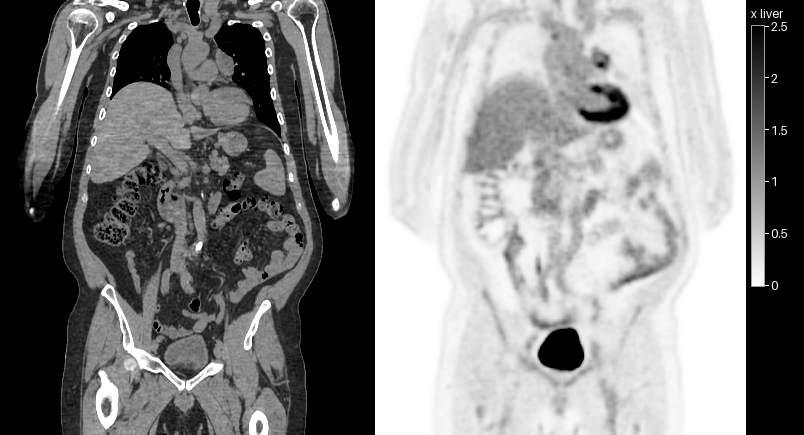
[18F]FDG PET/CT, coronal reformat; CT on the left, PET in inverted gray scale on the right.
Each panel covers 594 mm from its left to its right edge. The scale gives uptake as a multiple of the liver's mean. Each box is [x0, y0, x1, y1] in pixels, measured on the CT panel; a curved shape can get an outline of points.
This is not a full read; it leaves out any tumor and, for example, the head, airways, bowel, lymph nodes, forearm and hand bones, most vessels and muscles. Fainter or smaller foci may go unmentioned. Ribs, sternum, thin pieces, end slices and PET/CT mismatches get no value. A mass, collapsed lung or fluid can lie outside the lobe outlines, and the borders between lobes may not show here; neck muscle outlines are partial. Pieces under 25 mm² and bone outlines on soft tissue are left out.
The plane lies in the middle of the trunk.
On this slice:
Urinary bladder: [164, 335, 207, 370]; peak above 2.5 times the liver's mean, the top of the scale
Liver: [91, 83, 215, 184]; here 1.0 times the whole liver's mean
Right lower lobe: [110, 94, 114, 97]
Right middle lobe: [113, 67, 168, 93]; mean uptake 0.5 times the liver's
Left upper lobe: [215, 25, 279, 134]; mean uptake 0.2 times the liver's
Right upper lobe: [117, 23, 172, 72]; mean uptake 0.2 times the liver's
Pancreas: [215, 160, 228, 176] and [179, 179, 187, 186]; mean uptake 0.7 times the liver's
Spleen: [253, 151, 284, 195]; mean uptake 0.7 times the liver's
Stomach: [217, 133, 247, 156]; mean uptake 0.8 times the liver's
Myocardium: outline 221,85 233,85 241,88 249,98 249,113 243,121 232,123 231,125 222,125 221,123 209,121 207,114 213,119 225,120 233,119 242,110 241,98 235,91 215,91; mean uptake 2.1 times the liver's
Left atrium: [203, 92, 212, 112]
Right atrium: [176, 91, 196, 115]; mean uptake 0.9 times the liver's
Left ventricle: [208, 91, 241, 119] and [204, 94, 208, 100]; mean uptake 1.6 times the liver's
Aorta: [182, 42, 208, 72] and [192, 198, 204, 245] and [191, 86, 205, 102]; mean uptake 0.9 times the liver's
Left iliac artery: [214, 296, 223, 323] and [189, 286, 195, 292]
Left external iliac artery: [216, 338, 222, 346]
Right iliac artery: [162, 269, 168, 293]; mean uptake 0.8 times the liver's
Right external iliac artery: [156, 334, 163, 342]
Left iliac vein: [180, 272, 190, 292]
Left external iliac or femoral vein: [214, 344, 221, 356]
Left common iliac vein: [179, 259, 184, 270]
Right common iliac vein: [170, 250, 178, 273]
Right external iliac or femoral vein: [150, 340, 158, 351]
Inferior vena cava: [174, 207, 185, 244] and [183, 116, 193, 125]; mean uptake 0.7 times the liver's
Portal and splenic vein: outline 146,135 166,141 168,147 175,152 183,164 183,167 174,165 161,150 146,140 and [210, 163, 214, 169]; mean uptake 0.7 times the liver's
Pulmonary artery: [189, 62, 215, 78]; mean uptake 0.9 times the liver's
Left gluteus medius: [262, 327, 279, 355]
Right gluteus medius: [86, 306, 107, 365]; mean uptake 0.3 times the liver's
Left gluteus minimus: [255, 316, 268, 362]; mean uptake 0.3 times the liver's
Right gluteus minimus: [107, 302, 119, 348]; mean uptake 0.3 times the liver's
Left iliopsoas: [222, 306, 258, 402]; mean uptake 0.3 times the liver's
Right iliopsoas: [118, 275, 158, 349] and [119, 379, 128, 400]; mean uptake 0.3 times the liver's
Left pubic bone: outline 212,362 223,363 223,367 214,374 206,375 192,389 187,390 186,382; mean uptake 0.8 times the liver's
Left ilium: outline 266,299 269,300 270,305 261,313 251,337 249,349 244,349 245,335 255,320 263,300; mean uptake 0.5 times the liver's
Right ilium, acetabulum and pubic bone: outline 107,284 114,287 114,295 120,310 124,313 134,346 149,353 150,356 157,357 169,371 184,382 183,389 179,390 163,372 140,368 136,357 127,352 122,345 124,334 121,331 120,319 115,306 101,293; mean uptake 0.7 times the liver's
Left clavicle: [249, 0, 261, 5]
Right clavicle: [91, 0, 127, 9]; mean uptake 0.3 times the liver's
Left femur: [249, 410, 267, 434]; mean uptake 0.4 times the liver's
Right femur: [96, 371, 117, 428] and [124, 357, 136, 370]; mean uptake 0.5 times the liver's
Left humerus: outline 294,0 312,0 318,10 318,17 314,25 314,43 326,89 326,97 337,132 338,157 336,163 321,121 303,34 297,23 287,12 and [333, 198, 338, 208]; mean uptake 0.2 times the liver's
Right humerus: outline 76,7 90,9 96,16 97,25 95,30 84,41 54,118 72,50 68,18; mean uptake 0.3 times the liver's
Left scapula: [272, 1, 280, 9]
Right scapula: [74, 0, 91, 6] and [106, 12, 114, 21]; mean uptake 0.2 times the liver's
Right ribs: [150, 19, 157, 22] and [128, 22, 136, 28] and [119, 35, 126, 41] and [112, 51, 118, 58] and [110, 67, 115, 75] and [107, 86, 111, 94] and [99, 108, 105, 119] and [91, 136, 96, 144] and [87, 166, 90, 172] and [82, 195, 86, 201]
Left ribs: [227, 21, 239, 24] and [253, 22, 262, 25] and [263, 32, 270, 40] and [265, 48, 271, 55] and [268, 64, 272, 74] and [271, 88, 275, 99] and [277, 113, 283, 123] and [284, 144, 288, 153] and [290, 173, 292, 181]
Focal uptake in the chest, left of the midline, next to the left upper lobe, at [220, 56, 232, 68]: peak uptake 2.4 times the liver's mean.